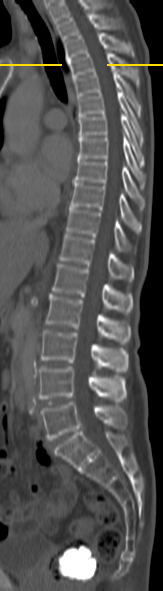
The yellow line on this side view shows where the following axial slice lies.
The slice is at T4.
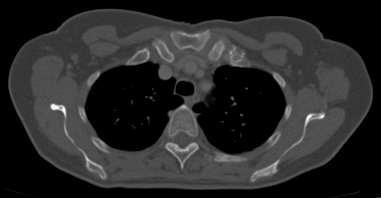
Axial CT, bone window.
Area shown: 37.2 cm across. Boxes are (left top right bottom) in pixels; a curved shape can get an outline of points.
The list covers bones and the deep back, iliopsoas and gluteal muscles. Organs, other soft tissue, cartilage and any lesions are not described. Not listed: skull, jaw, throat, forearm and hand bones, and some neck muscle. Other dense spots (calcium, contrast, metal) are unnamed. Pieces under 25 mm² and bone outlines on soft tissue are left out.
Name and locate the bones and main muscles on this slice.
Labeled structures:
- T4: (168 105 198 136) and (165 143 198 167)
- Left rib 1: (229 48 250 65)
- Left rib 2: (273 73 284 87)
- Left rib 3: (285 105 290 118)
- Left rib 4: (268 133 279 147)
- Left rib 5: (214 153 245 161)
- Right rib 1: (126 48 148 64)
- Right rib 2: (88 71 99 87)
- Right rib 3: (79 108 85 122)
- Right rib 4: (92 137 108 152)
- Sternum: (170 31 212 50)
- Left clavicle: (208 38 225 59)
- Right clavicle: (153 38 174 61)
- Left scapula: outline 320,112 324,113 323,118 314,119 307,124 302,139 282,156 273,173 251,179 255,170 276,160 299,139 309,113
- Right scapula: outline 52,103 65,107 66,129 69,136 92,161 102,166 105,177 87,168 83,154 69,141 64,131 62,113 53,110 50,107
- Left paraspinal muscles: (186 154 215 173)
- Right paraspinal muscles: (148 153 178 172)